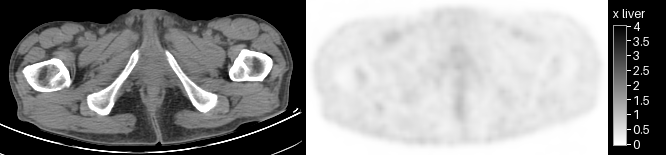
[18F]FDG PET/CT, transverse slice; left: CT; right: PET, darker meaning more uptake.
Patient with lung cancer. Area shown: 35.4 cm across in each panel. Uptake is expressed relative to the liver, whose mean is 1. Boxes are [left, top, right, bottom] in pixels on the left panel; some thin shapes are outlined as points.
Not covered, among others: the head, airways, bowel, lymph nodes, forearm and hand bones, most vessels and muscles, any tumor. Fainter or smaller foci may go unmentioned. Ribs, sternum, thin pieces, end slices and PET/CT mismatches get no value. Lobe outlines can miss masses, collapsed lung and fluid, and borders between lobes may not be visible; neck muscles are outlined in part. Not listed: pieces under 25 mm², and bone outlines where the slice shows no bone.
Pelvic level.
| Structure | Location | Uptake |
|---|---|---|
| left gluteus maximus | outline 263,89 270,90 275,95 274,104 265,110 214,126 182,127 176,121 176,116 181,112 202,116 225,113 242,99 | mean uptake 0.4 times the liver's |
| right gluteus maximus | [23, 97, 134, 133] | mean uptake 0.4 times the liver's |
| left iliopsoas | [229, 45, 240, 55] | - |
| right iliopsoas | [57, 50, 71, 62] | - |
| left inferior pubic (ischiopubic) ramus and ischium | outline 165,52 172,56 181,71 195,85 216,96 213,107 203,112 192,103 168,63 | mean uptake 0.6 times the liver's |
| right inferior pubic (ischiopubic) ramus and ischium | outline 135,51 138,52 137,60 118,87 108,113 101,115 92,110 87,97 111,85 | mean uptake 0.5 times the liver's |
| left femur | [230, 49, 272, 81] | mean uptake 0.3 times the liver's |
| right femur | [23, 58, 69, 92] | mean uptake 0.3 times the liver's |